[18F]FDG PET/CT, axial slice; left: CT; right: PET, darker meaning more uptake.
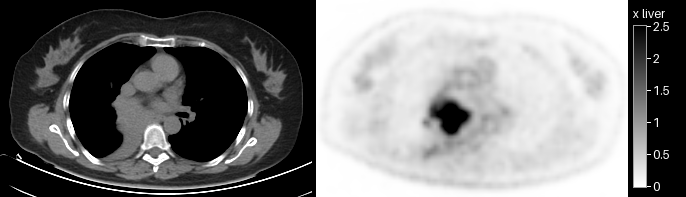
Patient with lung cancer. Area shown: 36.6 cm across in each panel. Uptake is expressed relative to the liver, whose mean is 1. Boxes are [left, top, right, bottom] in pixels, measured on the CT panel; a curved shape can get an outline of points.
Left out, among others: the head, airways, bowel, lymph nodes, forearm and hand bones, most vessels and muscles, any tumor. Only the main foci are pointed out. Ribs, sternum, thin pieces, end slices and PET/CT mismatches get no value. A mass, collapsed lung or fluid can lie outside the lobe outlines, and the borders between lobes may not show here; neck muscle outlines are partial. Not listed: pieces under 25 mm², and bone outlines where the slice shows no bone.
Chest.
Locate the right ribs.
At [70, 63, 80, 81] and [63, 93, 68, 108] and [67, 120, 74, 138] and [83, 150, 100, 163].
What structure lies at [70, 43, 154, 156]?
Right upper lobe, mean uptake 0.3 times the liver's.
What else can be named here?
Aorta: [134, 71, 159, 91] and [163, 116, 180, 134]; mean uptake 0.7 times the liver's
Left ribs: [237, 68, 247, 85] and [248, 100, 252, 115] and [236, 128, 244, 144] and [205, 155, 223, 166]
Left lower lobe: [168, 112, 243, 161]; mean uptake 0.3 times the liver's
Right scapula: [50, 125, 78, 155]
Right lower lobe: [112, 121, 124, 149] and [105, 151, 122, 157] and [127, 147, 134, 155]
Sternum: [145, 38, 173, 46]
Vertebrae (parts of two levels): [143, 126, 166, 148] and [143, 154, 168, 164] and [153, 165, 157, 171]
Left deep back muscles: [159, 162, 186, 176]; mean uptake 0.4 times the liver's
Pulmonary artery: [123, 100, 135, 106]
Junction of the right ventricular outflow tract and the main pulmonary artery: [152, 55, 177, 81]; mean uptake 0.6 times the liver's
Right middle lobe: [121, 134, 130, 156]
Right deep back muscles: [123, 162, 151, 175]; mean uptake 0.5 times the liver's
Left upper lobe: [166, 47, 247, 116]; mean uptake 0.2 times the liver's
Left scapula: [226, 138, 256, 162]
There is a focus of increased uptake in the chest, right of the midline, next to the right upper lobe and the right lower lobe (peak above 2.5 times the liver's mean, the top of the scale), at [114, 100, 155, 136].